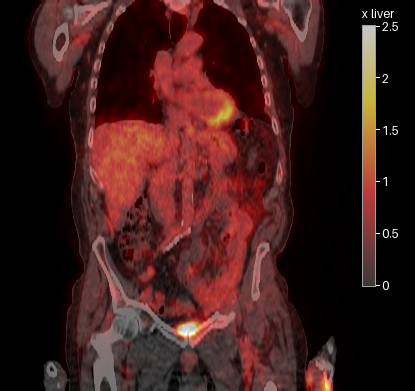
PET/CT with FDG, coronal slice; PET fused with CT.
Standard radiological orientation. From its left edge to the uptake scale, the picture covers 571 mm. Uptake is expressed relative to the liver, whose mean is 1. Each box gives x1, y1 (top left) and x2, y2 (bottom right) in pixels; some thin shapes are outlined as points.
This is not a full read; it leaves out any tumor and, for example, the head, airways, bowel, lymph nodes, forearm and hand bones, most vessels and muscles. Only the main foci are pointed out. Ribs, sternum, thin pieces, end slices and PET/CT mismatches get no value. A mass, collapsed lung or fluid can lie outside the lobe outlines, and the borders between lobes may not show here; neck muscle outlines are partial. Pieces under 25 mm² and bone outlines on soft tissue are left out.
The plane lies in the middle of the trunk.
Urinary bladder x1=178 y1=319 x2=197 y2=331: peak over 2.5 x liver, where the scale ends. Liver x1=91 y1=119 x2=179 y2=230: here 1.0 times the whole liver's mean. The right lower lobe is at x1=96 y1=106 x2=122 y2=124 and x1=147 y1=113 x2=161 y2=121. Right middle lobe, x1=97 y1=88 x2=160 y2=118, mean uptake 0.3 times the liver's. Left upper lobe x1=197 y1=0 x2=265 y2=121: mean uptake 0.3 times the liver's. Right upper lobe, x1=97 y1=0 x2=169 y2=99, mean uptake 0.2 times the liver's. The pancreas is at x1=208 y1=160 x2=229 y2=187, mean uptake 0.6 times the liver's. Stomach, x1=195 y1=131 x2=236 y2=165, mean uptake 0.9 times the liver's. The myocardium is at outline 209,91 224,91 225,94 229,94 232,97 238,109 235,121 232,121 231,124 222,124 221,127 210,127 209,124 203,124 202,119 205,122 223,122 230,115 230,106 227,100 223,96 208,96. Left atrium: x1=178 y1=91 x2=206 y2=115. The right atrium is at x1=168 y1=106 x2=187 y2=121, mean uptake 0.7 times the liver's. Left ventricle x1=201 y1=97 x2=229 y2=121: mean uptake 1.1 times the liver's. The aorta is at x1=181 y1=153 x2=193 y2=230 and x1=176 y1=34 x2=202 y2=55, mean uptake 0.7 times the liver's. The left external iliac artery is at x1=230 y1=291 x2=235 y2=302. Right iliac artery at x1=160 y1=228 x2=185 y2=249. Right external iliac artery at x1=140 y1=294 x2=144 y2=296. The left external iliac or femoral vein is at x1=225 y1=297 x2=232 y2=309. Right external iliac vein at x1=143 y1=297 x2=150 y2=302. Inferior vena cava, x1=157 y1=163 x2=174 y2=227 and x1=164 y1=116 x2=183 y2=137, mean uptake 0.8 times the liver's. The portal and splenic vein is at x1=153 y1=156 x2=159 y2=162 and x1=203 y1=166 x2=207 y2=174. The pulmonary artery is at x1=173 y1=59 x2=199 y2=80, mean uptake 0.8 times the liver's. Left gluteus medius: x1=267 y1=263 x2=277 y2=302. Right gluteus medius x1=78 y1=253 x2=98 y2=334: mean uptake 0.2 times the liver's. The left gluteus minimus is at x1=260 y1=266 x2=269 y2=306, mean uptake 0.3 times the liver's. The right gluteus minimus is at x1=94 y1=266 x2=108 y2=324, mean uptake 0.2 times the liver's. The left iliopsoas is at x1=238 y1=260 x2=262 y2=343, mean uptake 0.3 times the liver's. The right iliopsoas is at outline 110,260 119,274 123,275 126,281 130,282 135,288 137,294 135,302 132,302 127,294 124,293 113,269 110,268 and x1=113 y1=347 x2=123 y2=362, mean uptake 0.1 times the liver's. The left pubic bone is at outline 214,313 219,313 220,316 230,316 231,313 234,313 234,315 224,327 210,327 209,331 206,331 194,346 190,346 189,332 194,332 195,328 198,328 203,322 207,322, mean uptake 0.8 times the liver's. Left ilium, x1=252 y1=244 x2=268 y2=299, mean uptake 0.4 times the liver's. The right hip bone is at outline 99,235 104,241 107,265 117,278 118,284 127,299 134,300 135,303 143,303 144,307 148,307 154,316 157,316 165,325 173,328 174,332 183,332 186,335 185,346 180,346 175,340 170,340 162,331 159,331 158,327 154,327 153,331 139,331 137,322 133,318 129,318 128,315 121,315 120,312 113,312 113,300 108,278 92,246, mean uptake 0.2 times the liver's. Left femur: x1=264 y1=382 x2=276 y2=390. The right femur is at x1=91 y1=313 x2=137 y2=390, mean uptake 0.0 times the liver's. The left humerus is at x1=280 y1=0 x2=311 y2=40, mean uptake 0.2 times the liver's. Right humerus x1=53 y1=6 x2=72 y2=58: mean uptake 0.3 times the liver's. The left scapula is at x1=259 y1=0 x2=279 y2=8. Right scapula, x1=73 y1=3 x2=106 y2=24 and x1=108 y1=0 x2=111 y2=2, mean uptake 0.4 times the liver's. The vertebrae (parts of two levels) are at x1=183 y1=0 x2=187 y2=2 and x1=170 y1=3 x2=184 y2=12. Right ribs: x1=116 y1=6 x2=124 y2=15 and x1=107 y1=22 x2=112 y2=33 and x1=99 y1=44 x2=104 y2=52 and x1=94 y1=59 x2=100 y2=71 and x1=91 y1=78 x2=96 y2=87 and x1=90 y1=97 x2=95 y2=112 and x1=88 y1=128 x2=92 y2=146 and x1=90 y1=166 x2=98 y2=180. Left ribs at x1=214 y1=0 x2=227 y2=8 and x1=238 y1=19 x2=246 y2=27 and x1=250 y1=38 x2=254 y2=46 and x1=257 y1=56 x2=262 y2=68 and x1=261 y1=75 x2=266 y2=87 and x1=265 y1=94 x2=270 y2=105 and x1=272 y1=119 x2=278 y2=134 and x1=277 y1=163 x2=281 y2=171.